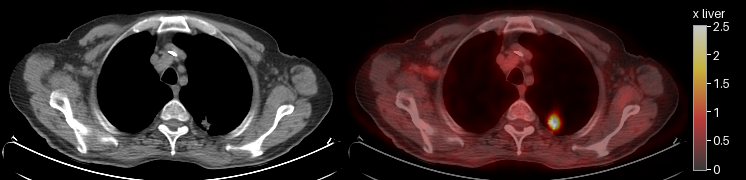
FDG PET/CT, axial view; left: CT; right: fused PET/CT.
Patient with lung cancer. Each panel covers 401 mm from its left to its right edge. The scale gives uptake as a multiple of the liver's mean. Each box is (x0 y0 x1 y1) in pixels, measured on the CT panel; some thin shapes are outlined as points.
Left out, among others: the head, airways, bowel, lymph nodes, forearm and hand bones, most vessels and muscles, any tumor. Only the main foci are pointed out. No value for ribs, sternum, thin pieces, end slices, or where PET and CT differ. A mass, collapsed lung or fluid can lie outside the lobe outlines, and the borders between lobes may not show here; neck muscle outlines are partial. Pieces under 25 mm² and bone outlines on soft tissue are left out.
Thoracic level.
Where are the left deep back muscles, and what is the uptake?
At (177 136 201 152); mean uptake 0.4 times the liver's.
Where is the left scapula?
Outline 288,104 292,105 292,111 283,115 265,137 261,153 255,155 248,149 228,147 253,142 273,124 277,109.
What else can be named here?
Vertebra: (161 100 187 121) and outline 159,126 165,127 172,132 178,129 187,129 185,133 175,139 173,153 171,153 172,147 168,138 159,130; mean uptake 0.7 times the liver's
Sternum: (158 16 189 32)
Right scapula: outline 54,91 67,96 74,115 81,122 96,126 115,142 96,139 86,134 85,150 81,151 64,114 50,104; mean uptake 0.4 times the liver's
Left upper lobe: (174 35 250 134); mean uptake 0.1 times the liver's
Right ribs: (99 36 123 67) and (97 112 117 132)
Right deep back muscles: (143 133 168 150); mean uptake 0.4 times the liver's
Left ribs: (223 37 236 50) and (230 113 252 136)
Right upper lobe: (98 32 172 131); mean uptake 0.2 times the liver's
Focal uptake in the left lung field, in or next to the left upper lobe, at (202 114 213 129): peak over 2.5 x liver, where the scale ends.